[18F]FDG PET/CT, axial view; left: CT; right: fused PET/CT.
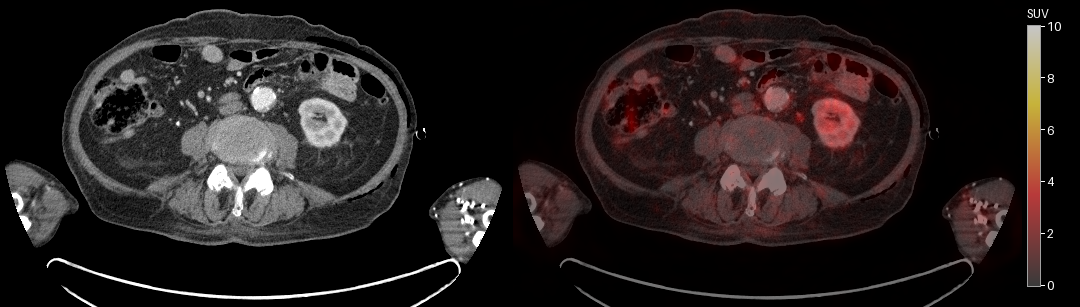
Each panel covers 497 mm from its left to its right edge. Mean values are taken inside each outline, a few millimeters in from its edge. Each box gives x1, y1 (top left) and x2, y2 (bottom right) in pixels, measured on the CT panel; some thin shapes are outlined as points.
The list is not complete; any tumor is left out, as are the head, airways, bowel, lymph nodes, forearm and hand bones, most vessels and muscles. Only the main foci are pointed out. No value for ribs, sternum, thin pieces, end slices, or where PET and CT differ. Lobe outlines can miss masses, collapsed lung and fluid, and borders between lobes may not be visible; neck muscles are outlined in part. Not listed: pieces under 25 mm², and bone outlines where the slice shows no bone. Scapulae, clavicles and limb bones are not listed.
Abdomen.
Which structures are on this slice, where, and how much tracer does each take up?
On this slice:
- Left kidney: x1=298 y1=98 x2=347 y2=146; SUVmean 2.7
- Aorta: x1=251 y1=87 x2=276 y2=109; SUVmean 1.5
- Inferior vena cava: x1=220 y1=101 x2=240 y2=114
- Left deep back muscles: x1=248 y1=185 x2=302 y2=226; SUVmean 0.8
- Right deep back muscles: x1=171 y1=184 x2=228 y2=224; SUVmean 0.8
- Left psoas: x1=274 y1=125 x2=296 y2=166; SUVmean 0.8
- Right psoas: x1=183 y1=124 x2=208 y2=160; SUVmean 0.9
- Vertebrae (parts of two levels): x1=254 y1=152 x2=265 y2=160 and x1=208 y1=165 x2=225 y2=187 and x1=255 y1=165 x2=273 y2=192 and x1=214 y1=173 x2=231 y2=189 and x1=281 y1=173 x2=293 y2=178 and x1=244 y1=175 x2=267 y2=194 and x1=232 y1=188 x2=242 y2=215; SUVmean 0.8